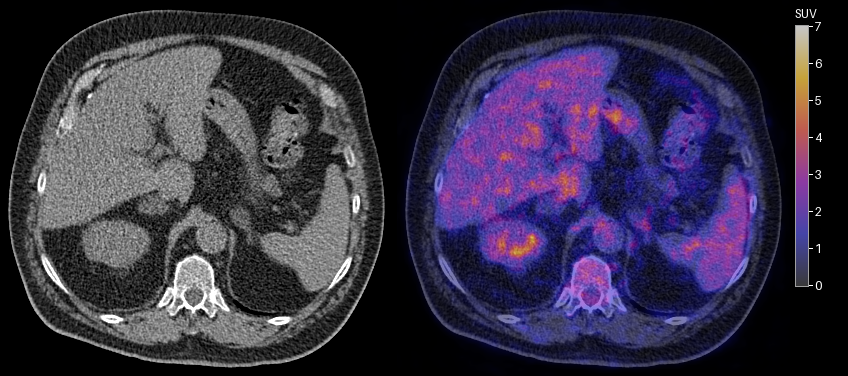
[18F]FDG PET/CT, transverse slice; left: CT; right: fused PET/CT.
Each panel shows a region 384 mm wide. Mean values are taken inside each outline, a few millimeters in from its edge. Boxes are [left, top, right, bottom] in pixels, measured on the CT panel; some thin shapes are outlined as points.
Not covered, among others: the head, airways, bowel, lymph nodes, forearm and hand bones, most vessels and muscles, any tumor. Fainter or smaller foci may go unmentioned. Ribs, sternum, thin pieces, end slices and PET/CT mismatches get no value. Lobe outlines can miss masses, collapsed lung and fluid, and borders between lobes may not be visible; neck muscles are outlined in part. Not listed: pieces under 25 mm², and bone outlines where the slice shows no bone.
Abdominal level.
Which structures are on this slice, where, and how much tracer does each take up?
Outlined structures:
- Left adrenal gland: [238, 220, 252, 244]
- Right adrenal gland: [138, 200, 168, 215]
- Right kidney: [84, 220, 149, 266]; SUVmean 3.0
- Liver: [42, 47, 222, 229]; SUVmean 2.4 outside the focus
- Spleen: [261, 164, 349, 290]; SUVmean 2.2
- Stomach: outline 210,90 228,91 248,113 257,136 258,163 268,180 265,189 257,195 252,192 238,151 233,149 221,128 204,113; SUVmean 1.9; in or next to it: peak SUV 5.0 in this picture
- Aorta: [195, 224, 226, 253]; SUVmean 1.9
- Inferior vena cava: [147, 188, 175, 207]
- Portal and splenic vein: [133, 142, 165, 163]
- Left deep back muscles: [199, 314, 265, 344]; SUVmean 0.7
- Right deep back muscles: [124, 311, 186, 340]; SUVmean 0.8
- Vertebra: [167, 256, 215, 316]; SUVmean 2.5
- Right ribs: [56, 119, 63, 135] and [38, 174, 45, 193] and [42, 257, 68, 293] and [158, 288, 172, 306] and [101, 316, 123, 323]
- Left ribs: [346, 148, 354, 166] and [353, 196, 359, 213] and [327, 259, 349, 289] and [215, 292, 228, 310] and [267, 317, 289, 324]
Increased uptake in or close to the right kidney lies at [102, 241, 107, 248] and [113, 235, 138, 255]; highest among them: peak SUV 5.6 in this picture.
There is a focus of increased uptake in the liver (peak SUV 4.6 in this picture), at [164, 177, 169, 184].